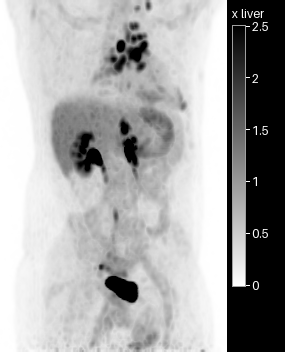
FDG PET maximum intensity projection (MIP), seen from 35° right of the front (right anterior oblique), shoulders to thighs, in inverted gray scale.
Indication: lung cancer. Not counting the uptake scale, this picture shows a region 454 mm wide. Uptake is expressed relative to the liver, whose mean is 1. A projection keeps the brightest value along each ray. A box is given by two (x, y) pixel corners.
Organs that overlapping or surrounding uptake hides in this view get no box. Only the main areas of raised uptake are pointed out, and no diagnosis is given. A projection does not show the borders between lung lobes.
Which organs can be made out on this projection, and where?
The heart is at (115, 61)-(181, 117), peak uptake 1.3 times the liver's mean. Liver (48, 96)-(164, 185): projected value about 1.1 x the liver's mean. The left kidney is at (114, 111)-(145, 175), peak over 2.5 x liver, where the scale ends. Right kidney, (63, 124)-(103, 180), peak over 2.5 x liver, where the scale ends. Urinary bladder, (102, 274)-(139, 302), peak over 2.5 x liver, where the scale ends.
An area of increased uptake lies in the chest, left of the midline, covering (113, 40)-(149, 72); peak over 2.5 x liver, where the scale ends. There is a focus of increased uptake in the chest, near the midline (peak over 2.5 x liver, where the scale ends), at (130, 34)-(147, 44). Focal uptake in the chest, right of the midline, at (105, 54)-(117, 65): peak over 2.5 x liver, where the scale ends. There is a focus of increased uptake in the chest, left of the midline (peak uptake 2.2 times the liver's mean), at (133, 21)-(139, 30). A focus of increased uptake lies in the left lung field, in or next to the left upper lobe, at (128, 22)-(134, 30); peak uptake 2.1 times the liver's mean. Focal uptake in the lower neck, left of the midline, at (145, 1)-(151, 10): peak uptake 1.9 times the liver's mean.